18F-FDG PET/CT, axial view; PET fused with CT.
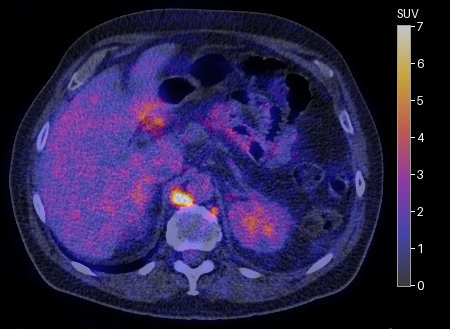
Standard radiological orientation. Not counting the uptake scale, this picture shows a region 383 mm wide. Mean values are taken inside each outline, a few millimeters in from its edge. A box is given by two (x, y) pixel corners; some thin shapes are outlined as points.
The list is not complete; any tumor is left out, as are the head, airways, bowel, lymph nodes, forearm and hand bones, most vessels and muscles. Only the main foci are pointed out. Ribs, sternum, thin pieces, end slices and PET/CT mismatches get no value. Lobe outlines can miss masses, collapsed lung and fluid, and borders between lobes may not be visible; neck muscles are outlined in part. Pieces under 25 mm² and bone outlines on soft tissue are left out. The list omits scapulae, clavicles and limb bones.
Abdominal level.
On this slice:
Left adrenal: (228, 183)-(252, 194)
Right adrenal: (147, 186)-(155, 205)
Left kidney: (228, 197)-(289, 251); mean SUV 2.7
Right kidney: (131, 220)-(146, 230)
Liver: (41, 43)-(183, 259); mean SUV 2.0
Lower lobe of the right lung: (99, 258)-(146, 273)
Pancreas: (182, 121)-(223, 148); mean SUV 1.2
Stomach with its contents: (156, 51)-(229, 110); mean SUV 0.4
Aorta: (187, 174)-(213, 202); mean SUV 2.1
IVC: (150, 161)-(177, 182); mean SUV 1.8
Portal or splenic vein: (227, 160)-(240, 177) and (139, 134)-(150, 145)
Left paraspinal muscles: (201, 269)-(280, 300); mean SUV 0.8
Right paraspinal muscles: (114, 271)-(184, 297); mean SUV 0.6
Vertebrae (parts of two levels): (182, 205)-(214, 219) and outline (168, 225) (175, 229) (175, 238) (179, 243) (193, 243) (194, 245) (213, 243) (213, 247) (210, 250) (201, 248) (177, 250) (166, 239) and outline (176, 265) (185, 265) (191, 269) (210, 265) (211, 270) (198, 276) (194, 282) (196, 293) (191, 295) (188, 293) (188, 277) (182, 271) (176, 270)
Right ribs: (68, 72)-(81, 88) and (37, 121)-(49, 148) and (33, 194)-(43, 220) and (71, 261)-(93, 274) and (139, 262)-(155, 273)
Left ribs: (339, 109)-(352, 131) and (356, 171)-(363, 196) and (308, 254)-(332, 271) and (242, 269)-(260, 277)
Increased uptake in or close to the left kidney lies at (250, 219)-(255, 230) and (265, 227)-(270, 232); highest among them: SUV up to 4.7 here.
A focus of increased uptake lies in the lower chest or upper abdomen, near the midline, next to the aorta and the spine, at (171, 188)-(193, 206); peak above the display maximum of SUV 7. There is a focus of increased uptake in the lower chest or upper abdomen, left of the midline, next to the spine (SUV up to 5.4 here), at (212, 208)-(216, 215).